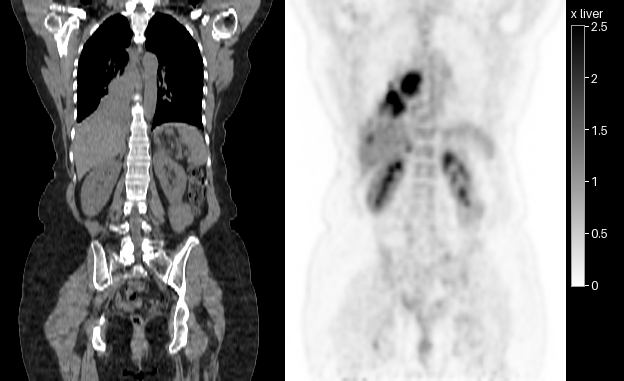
18F-FDG PET/CT, coronal slice; CT on the left, PET in inverted gray scale on the right.
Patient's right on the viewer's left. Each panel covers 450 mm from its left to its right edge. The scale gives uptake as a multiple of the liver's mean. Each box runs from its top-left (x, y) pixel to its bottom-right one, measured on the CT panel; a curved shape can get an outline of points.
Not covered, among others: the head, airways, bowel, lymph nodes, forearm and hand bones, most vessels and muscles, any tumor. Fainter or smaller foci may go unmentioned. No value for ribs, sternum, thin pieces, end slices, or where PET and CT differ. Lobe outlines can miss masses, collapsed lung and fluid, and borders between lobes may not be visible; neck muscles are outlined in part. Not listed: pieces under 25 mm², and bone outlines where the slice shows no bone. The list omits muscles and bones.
The plane lies in the back part of the trunk.
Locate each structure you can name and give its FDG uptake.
Anatomy and uptake:
- Right adrenal: (120, 147) to (124, 158)
- Left kidney: (154, 153) to (186, 202); about 1.4 x liver
- Right kidney: (81, 159) to (120, 214); about 1.4 x liver
- Liver: (74, 119) to (124, 180); here 1.1 times the whole liver's mean
- Lower lobe of the left lung: (153, 59) to (202, 127); about 0.3 x liver
- Lower lobe of the right lung: (110, 81) to (112, 86)
- Middle lobe of the right lung: (77, 91) to (100, 121) and (119, 100) to (126, 115)
- Upper lobe of the left lung: (145, 12) to (202, 77); about 0.2 x liver
- Upper lobe of the right lung: (78, 16) to (131, 96); about 0.3 x liver
- Spleen: (175, 125) to (206, 165) and outline (160, 125) (166, 125) (166, 127) (163, 127) (162, 128) (162, 130) (160, 130) (159, 131) (159, 133) (157, 133) (156, 134) (156, 136) (157, 137) (159, 137) (159, 143) (160, 144) (160, 146) (161, 147) (163, 147) (163, 149) (164, 150) (169, 150) (169, 152) (160, 152) (160, 150) (161, 149) (161, 147) (160, 146) (160, 144) (159, 143) (155, 143) (155, 137) (154, 136) (154, 131) (155, 130) (155, 128) (159, 128) (160, 127); about 0.6 x liver
- Stomach with its contents: (165, 128) to (173, 133)
- Aorta: (143, 53) to (157, 121); about 0.8 x liver
Increased uptake in or close to the left kidney lies at (161, 156) to (165, 161) and (176, 190) to (177, 193); brightest of these: up to 2.3 x liver. Increased uptake in or close to the right kidney lies at (98, 162) to (115, 189); peak above the display maximum of 2.5 x liver.
Increased uptake in the chest, right of the midline, next to the middle lobe of the right lung and the upper lobe of the right lung covers (95, 72) to (137, 115) (peak above the display maximum of 2.5 x liver).